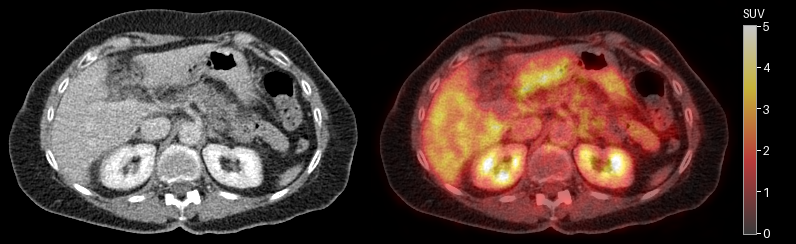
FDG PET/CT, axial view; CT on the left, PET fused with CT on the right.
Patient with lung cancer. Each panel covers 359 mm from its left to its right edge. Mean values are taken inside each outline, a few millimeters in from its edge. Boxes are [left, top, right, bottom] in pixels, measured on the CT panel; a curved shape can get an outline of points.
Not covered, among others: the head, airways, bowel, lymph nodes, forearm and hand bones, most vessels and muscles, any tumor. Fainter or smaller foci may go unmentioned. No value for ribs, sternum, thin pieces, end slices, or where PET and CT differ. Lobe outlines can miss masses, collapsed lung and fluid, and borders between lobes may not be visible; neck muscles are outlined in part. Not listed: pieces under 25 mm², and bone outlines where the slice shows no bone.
Abdominal level.
[{"structure": "left adrenal gland", "location": "[208, 127, 221, 139]"}, {"structure": "right adrenal gland", "location": "[134, 134, 147, 141]"}, {"structure": "gallbladder", "location": "[110, 87, 117, 95]"}, {"structure": "left kidney", "location": "[202, 143, 263, 187]", "uptake": "SUVmean 3.1, above the liver"}, {"structure": "right kidney", "location": "[101, 143, 155, 189]", "uptake": "SUVmean 3.3, above the liver"}, {"structure": "liver", "location": "[51, 60, 144, 183] and [136, 43, 213, 86]", "uptake": "SUVmean 2.6"}, {"structure": "pancreas", "location": "outline 199,82 223,97 223,115 218,118 226,122 226,129 213,126 203,102 176,98 176,93", "uptake": "SUVmean 2.1, below the liver"}, {"structure": "spleen", "location": "[279, 165, 300, 184]"}, {"structure": "stomach", "location": "[179, 48, 255, 104]", "uptake": "SUVmean 1.6; in or next to it: peak SUV 4.7 in this picture"}, {"structure": "aorta", "location": "[179, 122, 201, 144]", "uptake": "SUVmean 1.6, below the liver"}, {"structure": "inferior vena cava", "location": "[141, 117, 169, 139]", "uptake": "SUVmean 2.0, below the liver"}, {"structure": "portal and splenic vein", "location": "[97, 99, 164, 115] and [193, 100, 206, 112]"}, {"structure": "left deep back muscles", "location": "[191, 194, 246, 219]", "uptake": "SUVmean 1.0"}, {"structure": "right deep back muscles", "location": "[116, 200, 177, 219]", "uptake": "SUVmean 1.1"}, {"structure": "vertebrae (parts of two levels)", "location": "[161, 145, 198, 161] and [188, 190, 200, 203] and [165, 193, 172, 204] and [168, 196, 195, 209]"}, {"structure": "right ribs", "location": "[81, 54, 92, 64] and [59, 79, 67, 90] and [48, 107, 52, 119] and [47, 150, 56, 169] and [74, 184, 89, 193] and [128, 196, 143, 201]"}, {"structure": "left ribs", "location": "[272, 51, 287, 62] and [302, 80, 309, 92] and [315, 108, 320, 122] and [308, 150, 320, 172] and [273, 188, 287, 198] and [221, 193, 237, 198]"}]
On PET there is increased uptake at [240, 155, 250, 171], in or next to the left kidney (peak above SUV 5, the top of the scale). On PET there is increased uptake at [112, 157, 121, 172], [126, 171, 137, 181] and [143, 158, 145, 165], in or next to the right kidney (brightest of these: peak above SUV 5, the top of the scale).